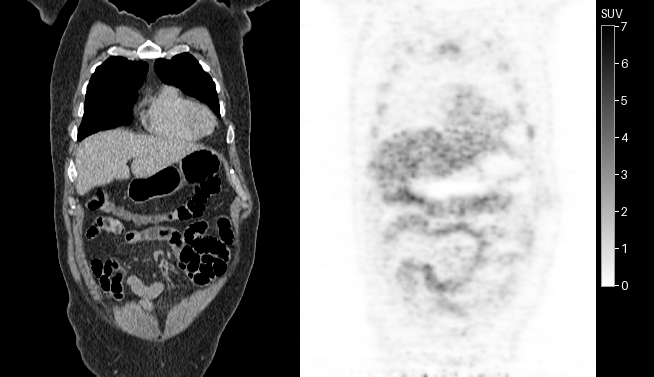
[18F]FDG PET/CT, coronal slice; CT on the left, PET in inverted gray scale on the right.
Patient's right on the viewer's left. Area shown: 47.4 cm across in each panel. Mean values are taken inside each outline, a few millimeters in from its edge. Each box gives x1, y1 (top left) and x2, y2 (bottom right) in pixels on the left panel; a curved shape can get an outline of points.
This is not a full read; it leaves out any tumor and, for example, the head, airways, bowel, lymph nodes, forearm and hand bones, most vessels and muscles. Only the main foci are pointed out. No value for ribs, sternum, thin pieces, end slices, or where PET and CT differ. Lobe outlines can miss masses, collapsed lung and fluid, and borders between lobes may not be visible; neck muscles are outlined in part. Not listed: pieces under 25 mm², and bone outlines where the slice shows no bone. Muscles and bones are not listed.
The plane lies in the front part of the trunk.
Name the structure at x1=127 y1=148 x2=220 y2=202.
Stomach, SUVmean about 0.3, well below the liver.
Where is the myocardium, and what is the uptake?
At x1=187 y1=103 x2=215 y2=134; SUVmean about 1.2, below the liver.
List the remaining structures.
Left upper lobe: x1=154 y1=54 x2=219 y2=115; SUVmean about 0.3, well below the liver
Right upper lobe: x1=87 y1=56 x2=147 y2=93; SUVmean about 0.3, well below the liver
Right middle lobe: x1=77 y1=90 x2=136 y2=140; SUVmean about 0.4, well below the liver
Left ventricle: x1=202 y1=118 x2=207 y2=125
Right ventricle: x1=145 y1=86 x2=201 y2=140; SUVmean about 1.5, below the liver
Liver: x1=75 y1=129 x2=199 y2=194; SUVmean about 2.3
There is also increased uptake at x1=105 y1=191 x2=115 y2=200 (peak SUV 5.3 in this picture).